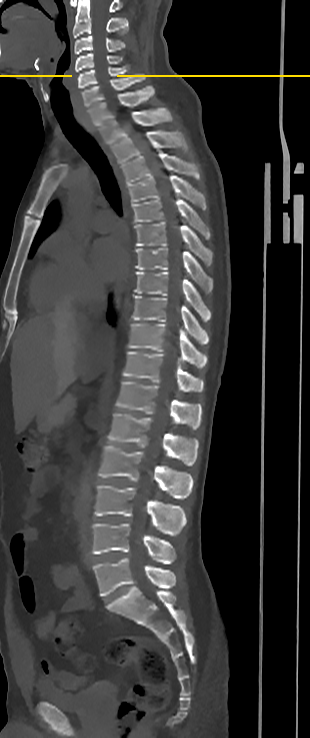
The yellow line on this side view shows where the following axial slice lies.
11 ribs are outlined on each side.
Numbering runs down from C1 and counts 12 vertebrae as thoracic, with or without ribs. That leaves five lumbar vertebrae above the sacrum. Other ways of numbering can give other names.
Level: C5.
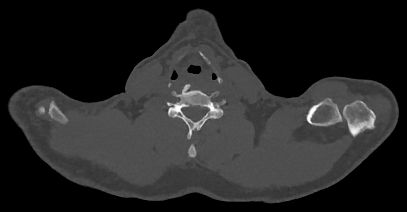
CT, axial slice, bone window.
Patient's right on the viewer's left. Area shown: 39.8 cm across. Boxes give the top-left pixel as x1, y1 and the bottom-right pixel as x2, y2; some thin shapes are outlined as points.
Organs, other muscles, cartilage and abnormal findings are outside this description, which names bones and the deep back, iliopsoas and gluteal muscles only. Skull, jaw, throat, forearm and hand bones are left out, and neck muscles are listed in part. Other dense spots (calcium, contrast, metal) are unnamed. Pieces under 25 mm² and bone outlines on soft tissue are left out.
Structures:
C5 vertebra: x1=165 y1=86 x2=225 y2=108 and x1=166 y1=109 x2=191 y2=128 and x1=201 y1=110 x2=223 y2=123
Part of C6: x1=186 y1=138 x2=197 y2=157
Left clavicle: x1=301 y1=98 x2=342 y2=124
Right clavicle: x1=48 y1=99 x2=71 y2=124
Left scapula: x1=343 y1=101 x2=377 y2=146
Right scapula: x1=32 y1=102 x2=45 y2=117